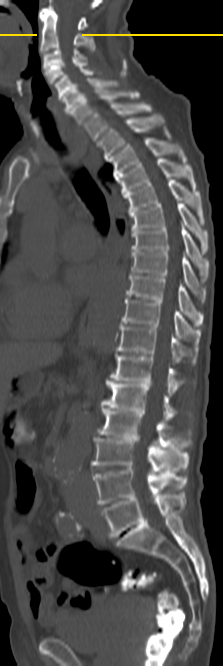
The yellow line on this side view shows where the following axial slice lies.
Level: C2.
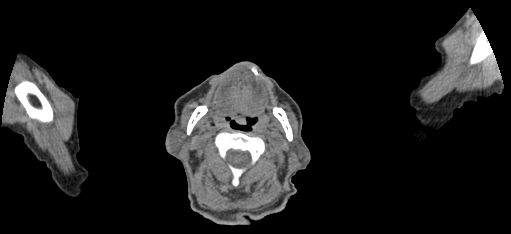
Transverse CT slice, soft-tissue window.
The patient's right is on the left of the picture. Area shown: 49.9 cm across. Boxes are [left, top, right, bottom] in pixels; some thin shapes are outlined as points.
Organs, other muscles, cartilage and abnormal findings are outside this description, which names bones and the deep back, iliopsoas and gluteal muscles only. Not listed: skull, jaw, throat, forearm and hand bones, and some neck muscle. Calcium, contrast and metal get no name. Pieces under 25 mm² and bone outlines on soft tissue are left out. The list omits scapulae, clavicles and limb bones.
C2 vertebra at [215, 132, 263, 159] and [232, 169, 240, 185].